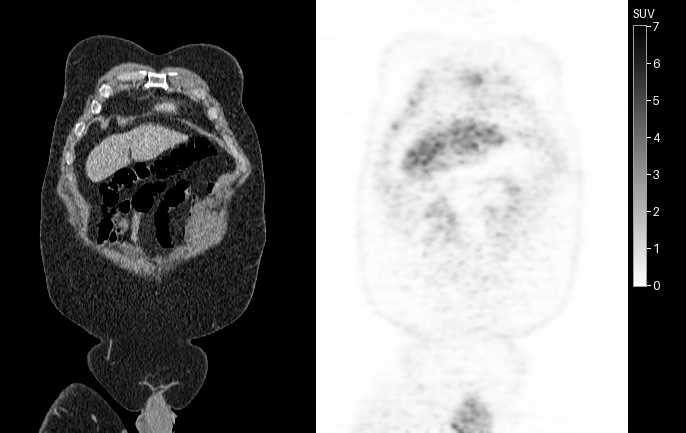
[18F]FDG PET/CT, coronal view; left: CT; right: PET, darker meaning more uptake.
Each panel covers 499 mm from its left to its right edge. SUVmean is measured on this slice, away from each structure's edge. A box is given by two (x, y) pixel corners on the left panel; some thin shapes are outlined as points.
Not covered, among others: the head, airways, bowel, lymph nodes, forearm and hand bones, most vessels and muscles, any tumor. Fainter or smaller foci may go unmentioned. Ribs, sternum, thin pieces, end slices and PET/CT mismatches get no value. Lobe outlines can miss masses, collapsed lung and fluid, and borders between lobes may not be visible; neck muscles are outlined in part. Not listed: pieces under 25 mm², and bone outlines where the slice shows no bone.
The plane lies in the front part of the trunk.
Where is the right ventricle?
At (160, 101)-(177, 111).
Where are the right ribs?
At (100, 86)-(107, 96) and (92, 101)-(99, 111) and (75, 124)-(83, 134).
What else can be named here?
Sternum: (147, 71)-(166, 89)
Liver: (85, 126)-(187, 181); SUVmean 2.6